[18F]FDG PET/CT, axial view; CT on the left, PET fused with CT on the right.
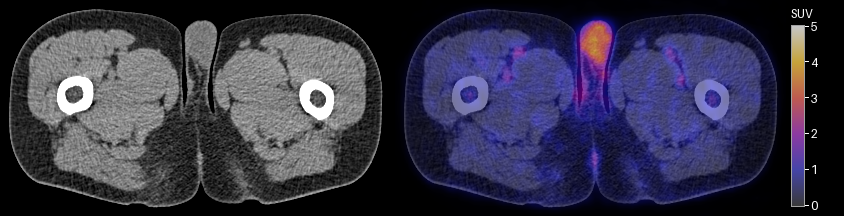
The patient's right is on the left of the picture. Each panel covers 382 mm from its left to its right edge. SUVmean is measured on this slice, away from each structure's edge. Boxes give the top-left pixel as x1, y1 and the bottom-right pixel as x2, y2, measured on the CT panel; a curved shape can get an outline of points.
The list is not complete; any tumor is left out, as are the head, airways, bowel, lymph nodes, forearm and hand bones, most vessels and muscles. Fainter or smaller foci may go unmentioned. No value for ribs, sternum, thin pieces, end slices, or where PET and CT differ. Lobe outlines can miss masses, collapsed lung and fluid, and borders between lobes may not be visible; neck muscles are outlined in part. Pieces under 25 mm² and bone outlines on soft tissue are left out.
Upper thighs.
Left gluteus maximus x1=270 y1=131 x2=332 y2=178: SUVmean about 0.5. Right gluteus maximus x1=56 y1=128 x2=140 y2=187: SUVmean about 0.6. The left femur is at x1=299 y1=79 x2=333 y2=119, SUVmean about 0.9. Right femur, x1=57 y1=76 x2=92 y2=114, SUVmean about 0.8.